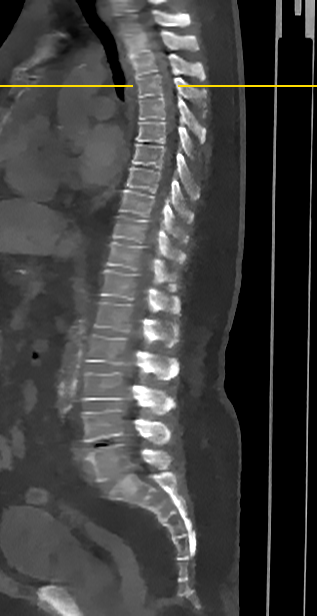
The yellow line on this side view shows where the following axial slice lies.
The slice is at T4.
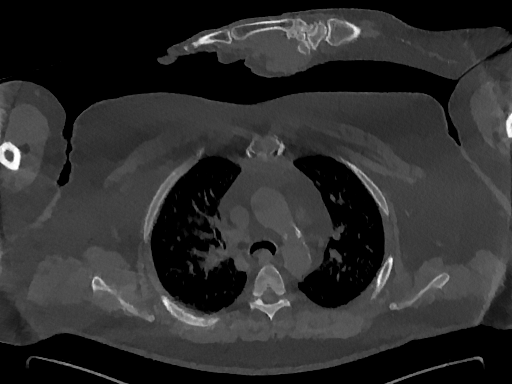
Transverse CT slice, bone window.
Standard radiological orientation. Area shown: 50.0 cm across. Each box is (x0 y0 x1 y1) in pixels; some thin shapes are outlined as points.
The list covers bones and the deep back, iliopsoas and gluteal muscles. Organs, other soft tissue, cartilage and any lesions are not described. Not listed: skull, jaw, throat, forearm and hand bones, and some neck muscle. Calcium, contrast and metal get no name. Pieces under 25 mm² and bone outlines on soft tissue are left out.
| Structure | Location |
|---|---|
| T4 vertebra | (252 266 286 296) and outline 258,300 264,305 275,305 282,300 286,300 287,305 282,305 278,309 272,317 272,322 266,313 252,307 252,303 |
| left 3rd rib | outline 346,161 359,169 379,189 387,205 388,214 381,210 371,191 |
| left 4th rib | (371 257 391 299) |
| right 3rd rib | outline 184,163 191,165 166,191 144,242 144,223 152,200 166,178 |
| right 4th rib | outline 163,297 194,317 221,317 213,327 188,324 167,310 |
| left humerus | (507 121 510 130) |
| right humerus | (0 139 19 170) |
| left scapula | outline 444,273 449,274 450,278 440,289 428,290 417,301 404,307 396,308 391,305 412,299 439,274 |
| right scapula | outline 93,276 100,277 114,288 124,302 141,313 149,314 152,319 133,315 121,307 118,300 109,293 93,292 90,287 |
| left deep back muscles | (275 309 311 333) |
| right deep back muscles | (229 311 267 334) |